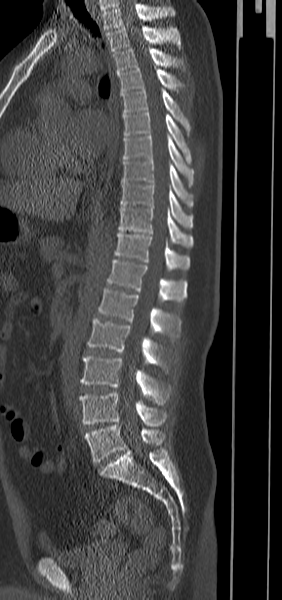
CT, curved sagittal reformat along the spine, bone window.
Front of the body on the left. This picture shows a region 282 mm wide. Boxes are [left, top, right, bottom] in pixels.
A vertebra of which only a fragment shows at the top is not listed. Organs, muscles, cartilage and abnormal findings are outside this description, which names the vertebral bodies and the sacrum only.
The C7 vertebra is at [101, 0, 111, 8] (only partly shown). The T1 vertebra is at [102, 9, 121, 27]. T2: [108, 30, 128, 48]. T3 at [114, 52, 136, 69]. T4 at [120, 70, 142, 89]. The T5 vertebra is at [124, 91, 146, 111]. T6: [125, 113, 149, 133]. T7: [125, 138, 152, 157]. T8: [125, 162, 152, 179]. T9 at [122, 185, 152, 203]. The T10 vertebra is at [120, 209, 152, 231]. T11 at [117, 234, 149, 259]. T12 at [108, 261, 145, 287]. L1 at [100, 291, 138, 320]. L2 at [89, 321, 128, 350]. L3: [83, 359, 120, 386]. L4 at [83, 394, 118, 423]. L5: [88, 425, 125, 460]. The sacrum and coccyx are at [101, 450, 185, 590].